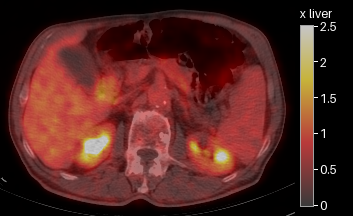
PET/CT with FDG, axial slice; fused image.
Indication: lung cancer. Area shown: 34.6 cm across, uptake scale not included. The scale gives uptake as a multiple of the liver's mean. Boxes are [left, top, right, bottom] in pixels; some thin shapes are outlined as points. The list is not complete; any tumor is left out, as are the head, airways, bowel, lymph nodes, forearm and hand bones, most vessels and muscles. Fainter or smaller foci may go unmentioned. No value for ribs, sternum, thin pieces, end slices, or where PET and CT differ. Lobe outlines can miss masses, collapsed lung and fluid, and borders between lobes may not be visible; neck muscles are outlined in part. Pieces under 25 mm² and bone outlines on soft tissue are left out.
Abdomen.
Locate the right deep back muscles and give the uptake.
At [80, 168, 136, 196]; mean uptake 0.3 times the liver's.
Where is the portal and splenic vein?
At [134, 65, 150, 80].
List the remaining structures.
Left adrenal gland: [181, 104, 186, 113]
Inferior vena cava: [115, 93, 130, 103]
Aorta: [149, 84, 169, 107]; mean uptake 0.8 times the liver's
Left kidney: [186, 132, 230, 173]; mean uptake 1.7 times the liver's
Vertebrae (parts of two levels): [125, 111, 183, 175] and [134, 163, 141, 173] and [149, 165, 157, 174] and [138, 180, 146, 192]; mean uptake 0.6 times the liver's
Left psoas: [172, 130, 184, 157]
Gallbladder: [63, 45, 98, 89]; mean uptake 0.3 times the liver's
Right kidney: [76, 124, 114, 167]; mean uptake 2.5 times the liver's
Right psoas: [113, 127, 122, 154]
Liver: [24, 28, 112, 168]; here 1.0 times the whole liver's mean
Right ribs: [20, 94, 26, 101] and [23, 141, 32, 156] and [61, 173, 76, 179]
Left deep back muscles: [151, 168, 214, 198]; mean uptake 0.3 times the liver's
Pancreas: [127, 61, 142, 82] and [191, 104, 201, 118] and [149, 60, 155, 66]
Spleen: [218, 67, 265, 163]; mean uptake 0.7 times the liver's
Left ribs: [259, 139, 269, 155] and [223, 173, 236, 181]
Increased uptake in or close to the left kidney lies at [216, 151, 227, 161]; peak above 2.5 times the liver's mean, the top of the scale. Increased uptake in or close to the right kidney lies at [84, 135, 108, 157]; peak above 2.5 times the liver's mean, the top of the scale.